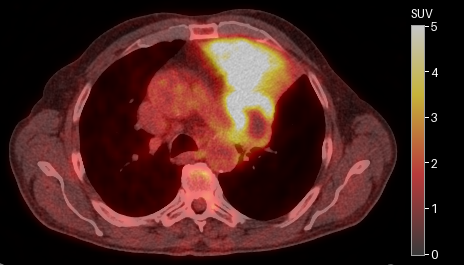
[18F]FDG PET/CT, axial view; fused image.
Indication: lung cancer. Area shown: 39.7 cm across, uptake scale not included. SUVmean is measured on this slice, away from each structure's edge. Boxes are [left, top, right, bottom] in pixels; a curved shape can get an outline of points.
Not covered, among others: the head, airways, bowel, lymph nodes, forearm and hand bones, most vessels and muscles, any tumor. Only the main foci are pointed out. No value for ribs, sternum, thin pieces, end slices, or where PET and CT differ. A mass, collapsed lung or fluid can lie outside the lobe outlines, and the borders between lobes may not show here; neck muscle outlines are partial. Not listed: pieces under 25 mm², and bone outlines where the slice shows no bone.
The slice passes through the chest.
Left lower lobe, outline 220,176 234,201 246,208 259,202 266,189 275,186 296,191 297,198 302,198 290,210 273,218 255,218 232,204 221,187, SUVmean 0.3. The right lower lobe is at [109, 174, 179, 216], SUVmean 0.7. The left upper lobe is at [221, 77, 324, 207], SUVmean 0.4. Right upper lobe [80, 40, 180, 204]: SUVmean 0.6. Aorta [149, 71, 190, 113] and [206, 139, 237, 172]: SUVmean 1.9. The pulmonary artery is at [195, 91, 219, 127]. The left deep back muscles are at [206, 222, 237, 241], SUVmean 0.9. The right deep back muscles are at [160, 220, 196, 241], SUVmean 0.9. The left scapula is at outline 362,160 367,160 368,165 361,172 354,173 348,178 335,202 319,214 306,229 312,216 333,200 336,190 343,183 352,166. Right scapula: outline 41,161 50,164 58,173 63,181 64,193 69,203 78,213 96,225 101,232 100,235 96,233 90,222 69,207 59,180 52,175 47,175 39,167 38,163. The sternum is at [187, 23, 219, 38]. Vertebrae (parts of two levels), [188, 163, 216, 181] and outline 181,177 185,177 183,179 195,193 208,191 213,185 213,204 233,217 236,224 226,224 211,215 203,218 186,215 164,225 163,220 186,201 and [195, 220, 205, 230], SUVmean 1.4. The right ribs are at [74, 85, 90, 121] and [72, 154, 83, 181] and outline 180,190 183,196 181,204 159,221 148,224 114,224 107,221 94,205 94,202 102,203 121,216 149,216 167,206. Left ribs at [269, 36, 280, 48] and [309, 74, 327, 107] and [321, 139, 331, 165] and outline 315,188 317,188 316,196 304,212 282,227 275,225 287,220 295,206 and outline 219,189 223,199 246,218 243,223 237,221 217,205 215,197.
Increased uptake in the chest, left of the midline covers [203, 38, 286, 145] (peak above SUV 5, the top of the scale). There is a focus of increased uptake in the chest, left of the midline, next to the left upper lobe (peak SUV 2.9 in this picture), at [255, 140, 265, 145].